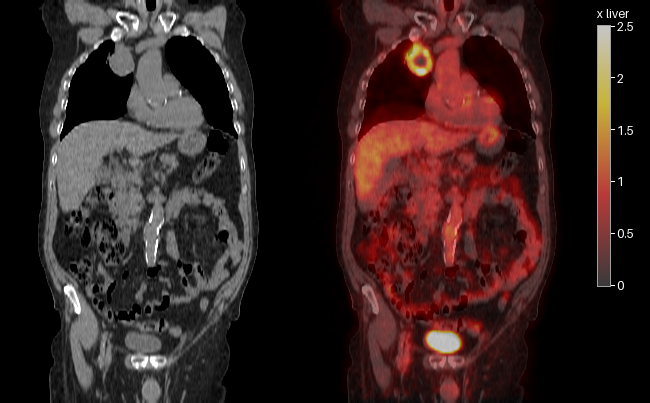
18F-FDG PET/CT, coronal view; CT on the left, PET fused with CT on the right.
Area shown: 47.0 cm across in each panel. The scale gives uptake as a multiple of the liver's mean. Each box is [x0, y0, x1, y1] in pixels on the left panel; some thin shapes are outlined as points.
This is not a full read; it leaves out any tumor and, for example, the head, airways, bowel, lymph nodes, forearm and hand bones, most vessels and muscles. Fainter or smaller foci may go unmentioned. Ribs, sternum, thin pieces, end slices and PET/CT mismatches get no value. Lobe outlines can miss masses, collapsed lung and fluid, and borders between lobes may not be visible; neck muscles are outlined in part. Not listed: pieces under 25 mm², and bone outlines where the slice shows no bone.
The plane lies in the middle of the trunk.
[{"structure": "urinary bladder", "location": "[125, 334, 160, 352]", "uptake": "peak above 2.5 times the liver's mean, the top of the scale"}, {"structure": "gallbladder", "location": "[96, 166, 109, 183]", "uptake": "mean uptake 0.5 times the liver's"}, {"structure": "liver", "location": "[56, 122, 178, 211]", "uptake": "here 1.0 times the whole liver's mean"}, {"structure": "left lower lobe", "location": "[224, 125, 236, 136]"}, {"structure": "right lower lobe", "location": "outline 68,103 85,106 86,109 109,109 110,106 117,106 118,109 124,109 124,111 117,118 89,118 88,121 79,121 74,127 69,127 67,133 61,136 61,131 67,118", "uptake": "mean uptake 0.5 times the liver's"}, {"structure": "right middle lobe", "location": "[69, 72, 131, 108]", "uptake": "mean uptake 0.2 times the liver's"}, {"structure": "left upper lobe", "location": "[165, 37, 232, 127]", "uptake": "mean uptake 0.2 times the liver's"}, {"structure": "right upper lobe", "location": "[77, 41, 114, 74] and [128, 75, 132, 80]", "uptake": "mean uptake 0.3 times the liver's"}, {"structure": "pancreas", "location": "[122, 181, 141, 211] and [159, 153, 178, 168]", "uptake": "mean uptake 0.7 times the liver's"}, {"structure": "stomach", "location": "[177, 131, 206, 155]", "uptake": "mean uptake 0.6 times the liver's"}, {"structure": "left thyroid lobe", "location": "[153, 6, 158, 15]"}, {"structure": "right thyroid lobe", "location": "[141, 9, 147, 18]"}, {"structure": "myocardium", "location": "[160, 94, 204, 130]", "uptake": "mean uptake 0.8 times the liver's"}, {"structure": "right atrium", "location": "[126, 87, 152, 124]", "uptake": "mean uptake 0.7 times the liver's"}, {"structure": "left ventricle", "location": "[170, 100, 199, 124] and [162, 103, 168, 108]", "uptake": "mean uptake 0.7 times the liver's"}, {"structure": "right ventricle", "location": "[151, 109, 166, 127]"}, {"structure": "aorta", "location": "[136, 47, 162, 99] and [143, 194, 164, 261]", "uptake": "mean uptake 0.9 times the liver's"}, {"structure": "right external iliac or femoral artery", "location": "[99, 334, 105, 365]"}, {"structure": "right femoral vein", "location": "[106, 344, 111, 361]"}, {"structure": "portal and splenic vein", "location": "[129, 172, 142, 183] and [116, 147, 122, 152] and [167, 169, 172, 174]"}, {"structure": "main pulmonary artery", "location": "[162, 75, 178, 96]", "uptake": "mean uptake 0.7 times the liver's"}, {"structure": "right iliopsoas", "location": "[80, 303, 98, 349]", "uptake": "mean uptake 0.4 times the liver's"}, {"structure": "left pubic bone near the pubic tubercle", "location": "[150, 356, 165, 368]"}, {"structure": "right ilium", "location": "[64, 284, 79, 311]", "uptake": "mean uptake 0.3 times the liver's"}, {"structure": "right pubic bone near the pubic tubercle", "location": "[131, 353, 147, 368]"}, {"structure": "left clavicle", "location": "[160, 16, 175, 33]", "uptake": "mean uptake 0.4 times the liver's"}, {"structure": "right clavicle", "location": "[116, 12, 137, 30]", "uptake": "mean uptake 0.3 times the liver's"}, {"structure": "right ribs", "location": "[111, 31, 115, 40] and [94, 41, 101, 49] and [81, 53, 86, 61] and [69, 69, 74, 74] and [64, 81, 68, 90] and [61, 100, 66, 108] and [58, 122, 62, 133] and [53, 153, 55, 165] and [50, 181, 54, 190]"}, {"structure": "left ribs", "location": "[185, 28, 188, 36] and [197, 37, 202, 43] and [213, 53, 218, 61] and [223, 72, 227, 77] and [227, 84, 232, 93] and [232, 100, 237, 108] and [234, 122, 240, 133] and [241, 156, 244, 171]"}]
A focus of increased uptake lies in the chest, right of the midline, next to the right upper lobe, at [108, 44, 133, 74]; peak above 2.5 times the liver's mean, the top of the scale.